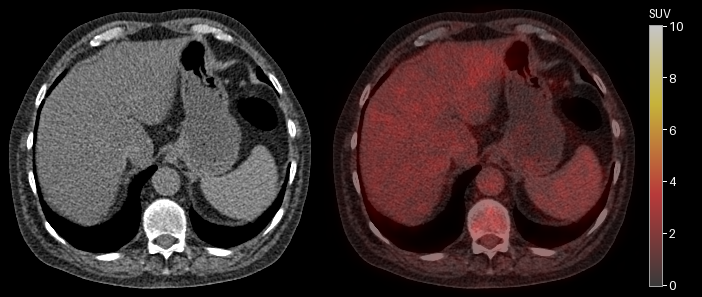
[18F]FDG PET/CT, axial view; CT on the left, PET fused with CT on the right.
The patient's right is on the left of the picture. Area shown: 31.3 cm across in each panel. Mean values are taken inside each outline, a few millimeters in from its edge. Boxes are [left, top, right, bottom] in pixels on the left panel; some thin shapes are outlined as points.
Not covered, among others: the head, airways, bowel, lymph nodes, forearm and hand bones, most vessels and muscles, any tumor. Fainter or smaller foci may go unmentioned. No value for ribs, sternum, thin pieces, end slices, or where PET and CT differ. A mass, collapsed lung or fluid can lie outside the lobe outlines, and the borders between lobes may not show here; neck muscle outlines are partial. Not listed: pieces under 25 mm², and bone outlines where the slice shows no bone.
Level of the lung bases and upper abdomen.
On this slice:
Liver: [36, 37, 189, 225]; SUVmean 1.9
Left lower lobe: outline 284,188 280,205 266,225 238,244 226,247 211,244 199,236 191,222 192,211 213,226 235,229 254,225 270,211; SUVmean 0.4, well below the liver
Right lower lobe: outline 151,166 155,166 154,171 138,191 140,219 135,233 115,250 90,251 74,247 48,222 41,202 53,214 78,228 114,225 127,207 131,186; SUVmean 0.2, well below the liver
Left upper lobe: [258, 68, 266, 80]
Spleen: [201, 145, 278, 219]; SUVmean 1.8, similar to the liver
Stomach: [171, 38, 240, 177]; SUVmean 1.0, below the liver
Aorta: [151, 166, 180, 194]; SUVmean 1.8, similar to the liver
Inferior vena cava: [125, 146, 138, 160]
Left deep back muscles: [171, 254, 224, 274]; SUVmean 0.9
Right deep back muscles: [108, 255, 161, 273]; SUVmean 0.8
Vertebra: [144, 200, 186, 257]; SUVmean 2.4
Right ribs: [36, 85, 46, 104] and [27, 132, 32, 147] and [28, 171, 35, 191] and [45, 222, 64, 242] and [96, 254, 117, 259]
Left ribs: [268, 74, 281, 91] and [288, 120, 294, 134] and [290, 160, 295, 182] and [264, 208, 283, 233] and [208, 249, 230, 255]